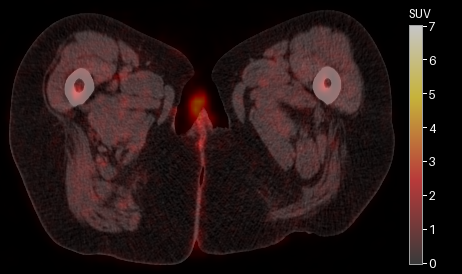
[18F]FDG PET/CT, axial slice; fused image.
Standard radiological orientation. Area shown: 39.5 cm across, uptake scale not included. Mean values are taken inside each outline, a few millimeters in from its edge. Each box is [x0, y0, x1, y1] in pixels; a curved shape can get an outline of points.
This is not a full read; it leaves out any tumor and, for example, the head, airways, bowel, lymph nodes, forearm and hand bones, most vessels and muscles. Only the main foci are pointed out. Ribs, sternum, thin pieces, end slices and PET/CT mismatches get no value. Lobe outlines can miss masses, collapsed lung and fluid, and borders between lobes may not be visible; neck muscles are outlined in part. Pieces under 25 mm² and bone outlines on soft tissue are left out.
Upper thighs.
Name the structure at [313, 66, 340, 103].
Left femur, mean SUV 0.8.
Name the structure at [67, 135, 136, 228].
Right gluteus maximus, mean SUV 0.6.
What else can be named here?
Right femur: [65, 67, 93, 106]; mean SUV 1.0